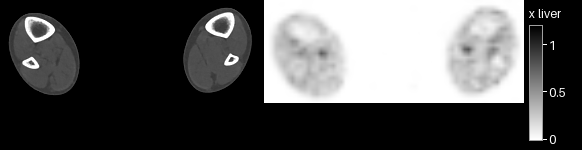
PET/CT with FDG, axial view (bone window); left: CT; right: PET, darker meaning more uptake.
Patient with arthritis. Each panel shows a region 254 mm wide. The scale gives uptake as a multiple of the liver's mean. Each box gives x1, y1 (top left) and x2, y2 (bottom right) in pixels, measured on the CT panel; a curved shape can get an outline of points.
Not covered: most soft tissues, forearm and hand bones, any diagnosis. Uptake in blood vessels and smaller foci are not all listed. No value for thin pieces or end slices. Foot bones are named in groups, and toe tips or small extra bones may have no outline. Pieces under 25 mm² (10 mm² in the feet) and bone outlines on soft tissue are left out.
Lower legs.
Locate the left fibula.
At x1=224 y1=52 x2=238 y2=66.
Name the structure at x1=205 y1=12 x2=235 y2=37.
Left tibia, mean uptake 0.1 times the liver's.
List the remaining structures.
Right tibia: x1=24 y1=15 x2=54 y2=42; mean uptake 0.1 times the liver's
Right fibula: x1=23 y1=57 x2=39 y2=70